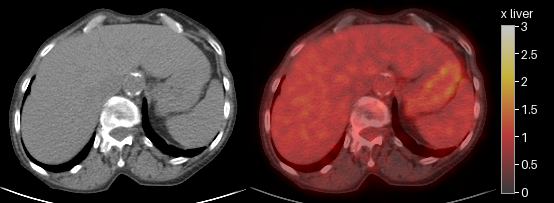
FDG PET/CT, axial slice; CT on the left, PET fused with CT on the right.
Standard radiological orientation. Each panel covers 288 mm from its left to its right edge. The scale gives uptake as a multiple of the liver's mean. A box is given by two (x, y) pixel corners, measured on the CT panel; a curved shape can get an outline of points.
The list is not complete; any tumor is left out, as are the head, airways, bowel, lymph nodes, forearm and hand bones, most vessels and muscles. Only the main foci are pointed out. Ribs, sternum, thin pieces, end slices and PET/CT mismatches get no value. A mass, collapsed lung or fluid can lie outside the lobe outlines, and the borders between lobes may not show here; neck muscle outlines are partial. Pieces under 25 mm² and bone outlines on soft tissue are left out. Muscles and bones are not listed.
Lower chest and upper abdomen.
The liver is at (22, 24)-(208, 162), here 1.0 times the whole liver's mean. Lower lobe of the left lung: outline (144, 101) (149, 128) (159, 138) (181, 150) (203, 148) (202, 151) (192, 156) (174, 156) (157, 147) (144, 130). Lower lobe of the right lung: outline (93, 136) (92, 144) (85, 156) (69, 169) (48, 170) (30, 158) (43, 165) (62, 165) (74, 158) and (25, 88)-(29, 96). Spleen, (166, 81)-(221, 147), about 1.0 x liver. The stomach with its contents is at (152, 65)-(210, 114), about 1.1 x liver. Aorta, (124, 75)-(144, 93), about 0.9 x liver. IVC at (103, 84)-(116, 93).